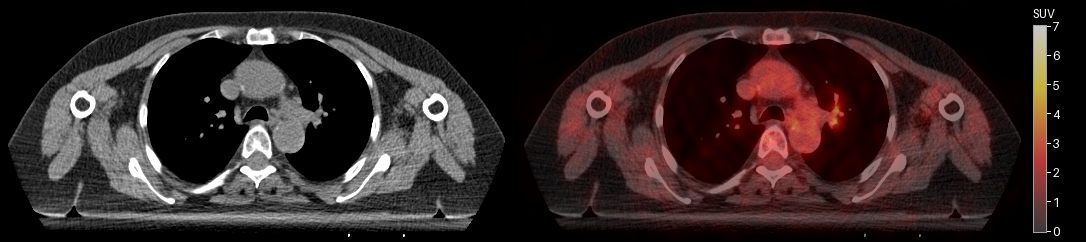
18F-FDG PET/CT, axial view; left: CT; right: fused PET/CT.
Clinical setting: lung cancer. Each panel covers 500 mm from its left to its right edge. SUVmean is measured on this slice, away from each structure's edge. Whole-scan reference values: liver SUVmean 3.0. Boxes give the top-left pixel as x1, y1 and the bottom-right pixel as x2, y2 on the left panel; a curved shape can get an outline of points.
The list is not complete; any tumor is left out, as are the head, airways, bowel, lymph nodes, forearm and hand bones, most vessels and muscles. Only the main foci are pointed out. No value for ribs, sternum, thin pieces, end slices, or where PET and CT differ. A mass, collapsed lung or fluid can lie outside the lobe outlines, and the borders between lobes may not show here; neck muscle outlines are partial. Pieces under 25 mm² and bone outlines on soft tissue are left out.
The slice passes through the chest.
The left lower lobe is at x1=286 y1=139 x2=350 y2=179, SUVmean 0.7, well below the liver. Right lower lobe at x1=201 y1=148 x2=236 y2=179. Left upper lobe x1=264 y1=40 x2=371 y2=164: SUVmean 0.6, well below the liver. Right upper lobe, x1=147 y1=39 x2=250 y2=181, SUVmean 0.6, well below the liver. Aorta x1=237 y1=60 x2=285 y2=98 and x1=272 y1=120 x2=305 y2=153: SUVmean 2.4, below the liver. Pulmonary artery: x1=288 y1=108 x2=308 y2=119. Left deep back muscles x1=261 y1=174 x2=293 y2=195: SUVmean 1.0. Right deep back muscles, x1=224 y1=176 x2=253 y2=195, SUVmean 0.9. Left humerus, x1=423 y1=93 x2=447 y2=120, SUVmean 0.7. Right humerus, x1=70 y1=90 x2=94 y2=117, SUVmean 1.0. Left scapula at outline 383,154 387,154 389,157 387,167 375,173 351,197 342,201 337,200 338,197 346,196 355,191. Right scapula at outline 132,157 137,161 152,188 163,197 173,199 172,202 162,199 142,180 132,174 129,168 129,161. Sternum: x1=246 y1=29 x2=274 y2=43. Vertebra x1=243 y1=126 x2=271 y2=158 and x1=240 y1=166 x2=276 y2=185: SUVmean 2.3. The right ribs are at x1=200 y1=31 x2=217 y2=38 and x1=152 y1=54 x2=168 y2=75 and x1=140 y1=105 x2=146 y2=127 and x1=146 y1=146 x2=160 y2=172 and x1=194 y1=170 x2=230 y2=192. The left ribs are at x1=301 y1=32 x2=323 y2=42 and x1=357 y1=62 x2=371 y2=87 and x1=371 y1=116 x2=377 y2=139 and x1=343 y1=159 x2=364 y2=182.